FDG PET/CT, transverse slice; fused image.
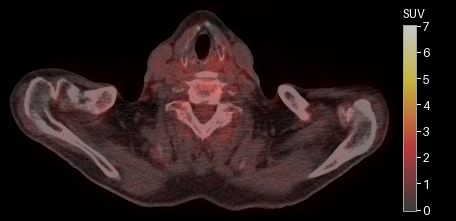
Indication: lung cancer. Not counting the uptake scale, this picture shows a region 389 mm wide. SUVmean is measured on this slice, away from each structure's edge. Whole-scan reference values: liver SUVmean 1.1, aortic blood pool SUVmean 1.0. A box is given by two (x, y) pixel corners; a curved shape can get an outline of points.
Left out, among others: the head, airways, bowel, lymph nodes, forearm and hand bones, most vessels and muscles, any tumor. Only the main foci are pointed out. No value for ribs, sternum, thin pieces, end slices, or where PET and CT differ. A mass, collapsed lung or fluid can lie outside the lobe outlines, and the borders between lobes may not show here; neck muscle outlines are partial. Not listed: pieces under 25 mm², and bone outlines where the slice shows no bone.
Level of the lower cervical spine.
On this slice:
- Left deep back muscles (part): (209, 129)-(233, 163); SUVmean 0.8
- Right deep back muscles (part): (169, 124)-(194, 162); SUVmean 0.7
- Left clavicle: (278, 85)-(313, 120) and (336, 107)-(345, 123); SUVmean 0.7
- Right clavicle: (54, 80)-(116, 112); SUVmean 0.6
- Left scapula: outline (361, 99) (369, 103) (374, 116) (375, 129) (370, 144) (335, 167) (308, 177) (347, 138) (353, 127) (346, 121) (346, 110); SUVmean 0.4
- Right scapula: outline (37, 78) (54, 86) (53, 98) (45, 103) (51, 116) (106, 159) (118, 177) (109, 176) (82, 149) (36, 126) (26, 112) (25, 98) (32, 81) and (158, 148)-(164, 152); SUVmean 0.3
- Cervical vertebrae (parts of three levels): (197, 72)-(216, 76) and (185, 77)-(225, 100) and (172, 87)-(182, 91) and outline (218, 97) (218, 104) (230, 103) (241, 111) (232, 112) (225, 125) (212, 129) (204, 139) (198, 137) (190, 125) (178, 119) (176, 109) (166, 109) (166, 104) (172, 101) (188, 103) (194, 117) (204, 124) (214, 116) (218, 106) (209, 101); SUVmean 1.2